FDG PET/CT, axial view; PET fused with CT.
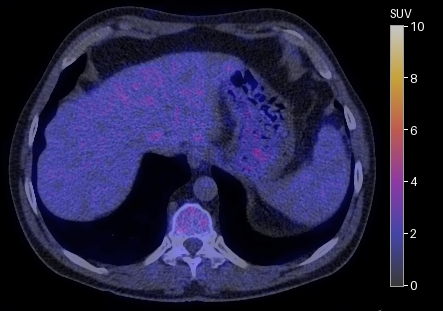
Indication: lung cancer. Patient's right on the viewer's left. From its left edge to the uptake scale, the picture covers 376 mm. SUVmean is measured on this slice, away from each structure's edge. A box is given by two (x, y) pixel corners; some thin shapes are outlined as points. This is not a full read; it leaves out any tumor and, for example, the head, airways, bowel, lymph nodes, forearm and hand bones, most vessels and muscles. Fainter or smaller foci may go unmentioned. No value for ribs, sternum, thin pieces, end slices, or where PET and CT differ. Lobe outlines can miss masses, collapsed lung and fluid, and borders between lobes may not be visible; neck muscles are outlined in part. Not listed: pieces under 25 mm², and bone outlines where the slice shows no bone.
Level of the lung bases and upper abdomen.
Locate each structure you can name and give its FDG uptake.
Liver, (38, 52)-(243, 219), SUVmean about 1.9. Left lower lobe outline (352, 163) (352, 193) (345, 216) (335, 233) (323, 244) (280, 264) (259, 264) (239, 256) (227, 244) (219, 220) (221, 198) (213, 169) (237, 181) (245, 195) (243, 214) (252, 231) (262, 237) (289, 238) (311, 232) (335, 216) (352, 183): SUVmean about 0.2. Right lower lobe, (36, 154)-(189, 264) and outline (52, 95) (60, 97) (55, 101) (54, 113) (44, 124) (41, 134) (43, 147) (35, 160) (35, 188) (33, 143) (39, 118), SUVmean about 0.3. The right middle lobe is at (53, 55)-(84, 96). Spleen (256, 126)-(349, 224): SUVmean about 1.6. Stomach (219, 68)-(295, 183): SUVmean about 1.7; within 1 cm of its outline or inside it: peak SUV 4.1 in this picture. The aorta is at (193, 177)-(217, 200), SUVmean about 1.2. The inferior vena cava is at (147, 140)-(177, 156), SUVmean about 1.4. Left deep back muscles (198, 263)-(263, 288): SUVmean about 1.0. Right deep back muscles (129, 263)-(188, 288): SUVmean about 1.1. The vertebrae (parts of two levels) are at (164, 204)-(223, 267) and (182, 257)-(200, 274), SUVmean about 2.3. Right ribs: (62, 58)-(72, 68) and (29, 117)-(37, 145) and (25, 181)-(35, 213) and (144, 237)-(170, 263) and (64, 251)-(108, 273). Left ribs at (321, 69)-(329, 77) and (344, 108)-(354, 128) and (355, 161)-(362, 193) and outline (217, 237) (220, 237) (224, 245) (247, 265) (235, 264) (225, 257) (215, 246) and (298, 240)-(335, 265).